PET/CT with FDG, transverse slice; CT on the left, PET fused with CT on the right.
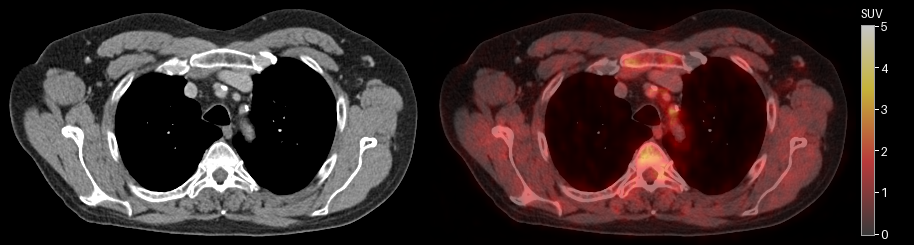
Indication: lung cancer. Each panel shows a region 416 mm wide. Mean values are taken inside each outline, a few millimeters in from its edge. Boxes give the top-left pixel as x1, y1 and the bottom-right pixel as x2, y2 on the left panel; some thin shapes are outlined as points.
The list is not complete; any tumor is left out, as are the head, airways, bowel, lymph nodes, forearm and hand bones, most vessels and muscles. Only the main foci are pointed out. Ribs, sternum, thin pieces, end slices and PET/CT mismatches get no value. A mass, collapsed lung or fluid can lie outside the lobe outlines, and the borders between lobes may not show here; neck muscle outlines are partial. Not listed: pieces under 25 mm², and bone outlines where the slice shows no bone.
Chest.
Outlined structures:
Lower lobe of the left lung: x1=239 y1=152 x2=321 y2=193; mean SUV 0.4
Upper lobe of the left lung: x1=233 y1=58 x2=335 y2=160; mean SUV 0.3
Upper lobe of the right lung: x1=116 y1=74 x2=220 y2=190; mean SUV 0.3
Left paraspinal muscles: x1=225 y1=189 x2=257 y2=211; mean SUV 1.0
Right paraspinal muscles: x1=184 y1=189 x2=217 y2=213; mean SUV 1.1
Left scapula: outline 364,137 374,138 376,144 363,151 359,169 348,184 330,200 327,213 312,215 326,205 332,194 356,169 359,162 360,141
Right scapula: outline 67,125 76,126 83,133 82,159 92,179 109,197 126,201 130,215 128,208 119,201 106,199 89,204 81,199 91,193 92,183 80,161 77,144 62,133; mean SUV 1.5
Sternum: x1=191 y1=49 x2=255 y2=67
Vertebrae (parts of two levels): x1=204 y1=141 x2=237 y2=167 and outline 210,168 215,168 211,176 218,186 229,176 225,168 232,168 234,176 246,181 252,191 238,187 227,187 221,191 207,185 190,197 193,186 207,176 207,169; mean SUV 2.3
Right ribs: x1=156 y1=60 x2=183 y2=74 and x1=112 y1=75 x2=132 y2=100 and x1=108 y1=132 x2=117 y2=160 and outline 201,163 204,166 202,175 183,196 153,201 139,196 130,187 131,184 152,192 172,191 188,181
Left ribs: x1=264 y1=52 x2=275 y2=63 and x1=302 y1=57 x2=321 y2=73 and x1=336 y1=98 x2=345 y2=131 and x1=318 y1=155 x2=335 y2=182 and x1=236 y1=161 x2=256 y2=188